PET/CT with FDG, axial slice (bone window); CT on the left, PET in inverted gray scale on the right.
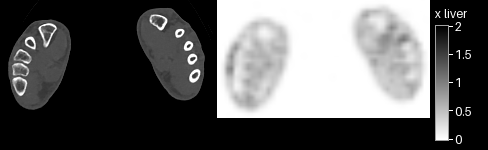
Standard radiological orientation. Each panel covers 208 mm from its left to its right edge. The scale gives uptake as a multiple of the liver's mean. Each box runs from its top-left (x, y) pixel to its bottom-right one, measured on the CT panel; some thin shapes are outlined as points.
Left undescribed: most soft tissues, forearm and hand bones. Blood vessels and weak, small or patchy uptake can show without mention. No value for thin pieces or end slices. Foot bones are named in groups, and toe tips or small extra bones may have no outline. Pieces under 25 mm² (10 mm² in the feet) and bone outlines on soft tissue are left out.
Ankle or foot level.
Anatomy and uptake:
- Left metatarsal bones: (184, 40) to (200, 82) and (149, 14) to (168, 30) and (175, 27) to (185, 37); mean uptake 0.2 times the liver's
- Right metatarsal bones: outline (44, 23) (56, 24) (56, 31) (48, 45) (43, 46) (40, 40) (37, 41) (28, 64) (25, 93) (18, 96) (12, 83) (15, 52) (29, 35) (39, 37) (38, 27); mean uptake 0.2 times the liver's
Focal uptake in the left ankle or foot, next to the left metatarsal bones, at (180, 35) to (190, 43): peak uptake 1.1 times the liver's mean. There is a focus of increased uptake in the left ankle or foot, next to the left metatarsal bones (peak uptake 0.9 times the liver's mean), at (164, 34) to (173, 45). Blood vessels and other physiologic uptake can look like this, as can disease.